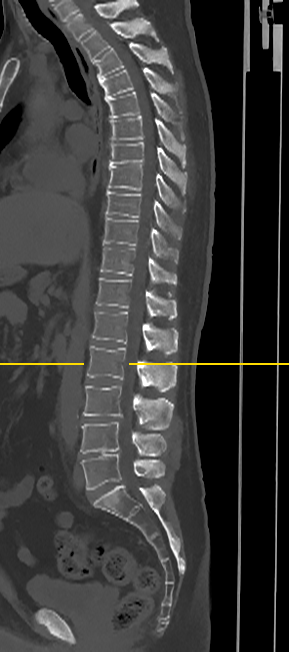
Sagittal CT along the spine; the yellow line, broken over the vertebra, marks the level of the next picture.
The slice is at L2.
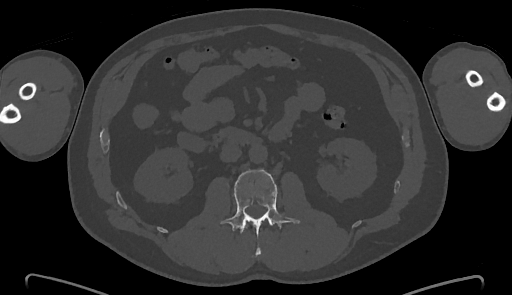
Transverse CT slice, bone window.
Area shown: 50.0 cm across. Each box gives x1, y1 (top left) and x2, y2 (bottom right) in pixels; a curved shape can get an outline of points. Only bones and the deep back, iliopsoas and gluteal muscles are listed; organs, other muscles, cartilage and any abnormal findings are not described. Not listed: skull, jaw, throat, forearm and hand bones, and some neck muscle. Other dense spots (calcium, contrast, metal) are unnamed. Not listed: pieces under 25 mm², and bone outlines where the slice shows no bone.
Anatomy:
L2 vertebra: outline 249,170 269,173 277,185 275,210 285,218 300,221 275,221 272,224 268,220 262,221 258,228 261,250 258,258 253,256 258,237 251,223 247,221 243,227 219,223 235,215 233,187 238,176
Left 11th rib: x1=394 y1=180 x2=399 y2=193
Left 12th rib: x1=352 y1=220 x2=360 y2=227
Right 10th rib: x1=100 y1=131 x2=108 y2=153
Right 11th rib: x1=117 y1=193 x2=126 y2=209
Right 12th rib: x1=157 y1=226 x2=168 y2=232
Left deep back muscles: x1=263 y1=222 x2=344 y2=269
Right deep back muscles: x1=171 y1=226 x2=253 y2=270
Left psoas: x1=281 y1=174 x2=305 y2=212
Right psoas: x1=208 y1=179 x2=230 y2=215